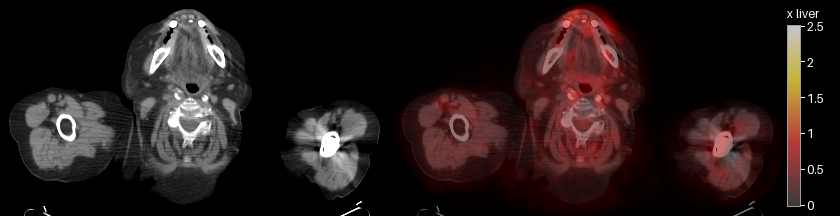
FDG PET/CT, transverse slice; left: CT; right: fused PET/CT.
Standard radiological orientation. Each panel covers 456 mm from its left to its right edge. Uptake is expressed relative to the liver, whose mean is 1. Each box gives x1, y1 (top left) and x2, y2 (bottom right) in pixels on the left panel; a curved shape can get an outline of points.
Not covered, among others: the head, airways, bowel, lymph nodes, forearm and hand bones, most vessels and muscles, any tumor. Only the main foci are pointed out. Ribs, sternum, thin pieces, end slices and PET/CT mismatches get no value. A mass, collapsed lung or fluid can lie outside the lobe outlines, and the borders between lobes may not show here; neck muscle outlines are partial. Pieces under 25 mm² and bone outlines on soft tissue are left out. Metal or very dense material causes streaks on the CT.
Level of the middle cervical spine.
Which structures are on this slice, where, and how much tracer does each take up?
Left humerus, x1=321 y1=131 x2=339 y2=155, mean uptake 0.6 times the liver's. Right humerus, x1=56 y1=113 x2=75 y2=140, mean uptake 0.3 times the liver's. Cervical vertebrae (parts of three levels) at x1=181 y1=98 x2=195 y2=108 and x1=168 y1=106 x2=211 y2=126 and outline 205,121 210,122 209,131 207,133 200,132 193,139 191,145 183,146 182,132 177,126 174,126 179,124 184,131 190,133.